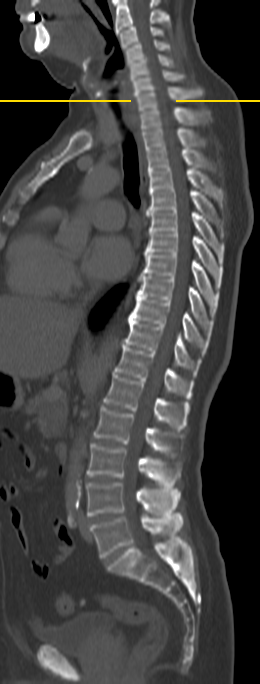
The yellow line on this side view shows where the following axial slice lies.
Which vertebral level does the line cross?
The line runs through the body of C7.
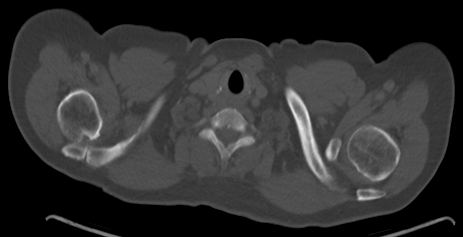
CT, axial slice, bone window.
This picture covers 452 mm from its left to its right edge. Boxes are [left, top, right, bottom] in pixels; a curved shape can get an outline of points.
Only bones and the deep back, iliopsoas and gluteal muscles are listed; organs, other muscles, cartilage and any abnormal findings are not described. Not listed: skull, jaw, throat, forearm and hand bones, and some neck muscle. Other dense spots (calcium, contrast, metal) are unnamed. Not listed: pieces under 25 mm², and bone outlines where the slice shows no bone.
Anatomy:
- C7: [210, 108, 246, 130] and outline 210,130 225,147 242,137 253,137 253,143 237,147 224,161 216,145 199,135 200,131 and [196, 119, 206, 126]
- Left clavicle: outline 288,88 303,102 319,153 334,174 338,188 322,182 310,168 287,100
- Right clavicle: outline 159,100 152,118 121,154 99,165 86,160 91,147 109,148 134,135 145,124
- Left humerus: [347, 125, 399, 181]
- Right humerus: [57, 88, 102, 140]
- Left scapula: [357, 187, 384, 200] and [325, 139, 340, 161]
- Right scapula: [63, 140, 91, 159]
- Left paraspinal muscles (part): [233, 148, 258, 173]
- Right paraspinal muscles (part): [188, 142, 215, 170]